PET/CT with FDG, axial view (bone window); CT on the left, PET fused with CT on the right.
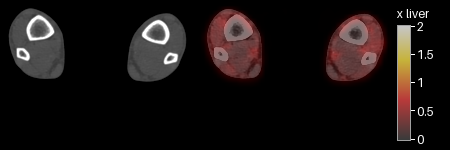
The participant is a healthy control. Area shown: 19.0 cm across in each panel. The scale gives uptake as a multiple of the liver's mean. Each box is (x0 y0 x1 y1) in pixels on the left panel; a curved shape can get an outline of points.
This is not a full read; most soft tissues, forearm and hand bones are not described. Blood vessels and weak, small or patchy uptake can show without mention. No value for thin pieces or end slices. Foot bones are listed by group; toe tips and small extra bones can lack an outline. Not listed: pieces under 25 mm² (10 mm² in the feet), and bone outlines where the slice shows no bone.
The slice passes through the lower legs.
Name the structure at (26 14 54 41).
Right tibia, mean uptake 0.1 times the liver's.
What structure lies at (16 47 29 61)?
Right fibula.
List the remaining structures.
Left fibula: (163 52 177 64)
Left tibia: (141 19 170 45); mean uptake 0.1 times the liver's